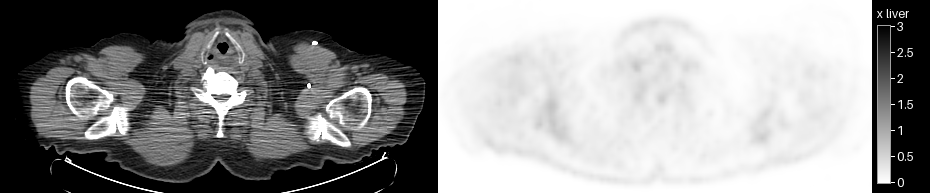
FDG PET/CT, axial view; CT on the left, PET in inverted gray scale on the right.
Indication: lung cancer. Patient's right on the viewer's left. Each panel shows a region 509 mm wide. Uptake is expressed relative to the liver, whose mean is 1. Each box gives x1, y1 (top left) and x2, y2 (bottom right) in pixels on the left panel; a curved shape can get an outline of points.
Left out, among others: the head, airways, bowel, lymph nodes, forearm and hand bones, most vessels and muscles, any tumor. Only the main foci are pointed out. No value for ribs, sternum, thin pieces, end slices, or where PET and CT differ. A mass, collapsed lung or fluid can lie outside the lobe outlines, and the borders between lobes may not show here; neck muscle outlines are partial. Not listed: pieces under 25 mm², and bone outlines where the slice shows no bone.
Lower neck.
| Structure | Location | Uptake |
|---|---|---|
| left paraspinal muscles (part) | x1=227 y1=108 x2=248 y2=135 | about 0.2 x liver |
| right paraspinal muscles (part) | x1=188 y1=105 x2=213 y2=131 | about 0.2 x liver |
| left clavicle | x1=310 y1=116 x2=322 y2=139 | - |
| right clavicle | x1=113 y1=107 x2=127 y2=133 | - |
| left humerus | x1=327 y1=87 x2=371 y2=127 | about 0.2 x liver |
| right humerus | x1=66 y1=77 x2=112 y2=118 | about 0.3 x liver |
| left scapula | x1=321 y1=116 x2=349 y2=145 | about 0.3 x liver |
| right scapula | x1=86 y1=110 x2=116 y2=138 | about 0.4 x liver |
| cervical vertebrae (parts of two levels) | x1=203 y1=68 x2=235 y2=87 and outline 236,82 235,91 244,91 246,94 242,102 234,104 226,111 219,126 216,109 197,97 191,88 205,93 208,85 223,88 and x1=217 y1=128 x2=222 y2=136 | - |